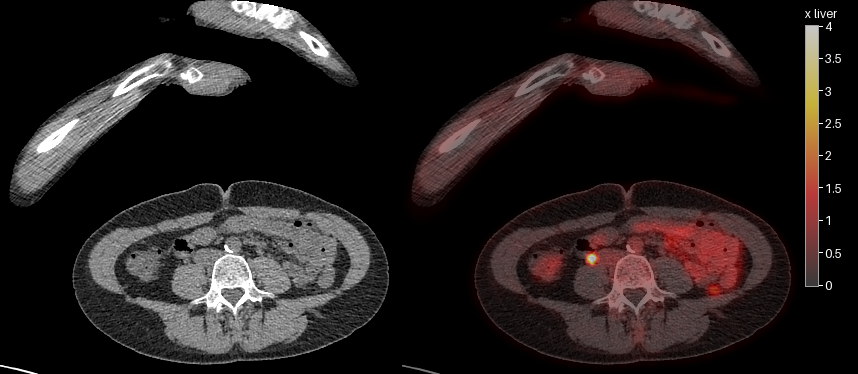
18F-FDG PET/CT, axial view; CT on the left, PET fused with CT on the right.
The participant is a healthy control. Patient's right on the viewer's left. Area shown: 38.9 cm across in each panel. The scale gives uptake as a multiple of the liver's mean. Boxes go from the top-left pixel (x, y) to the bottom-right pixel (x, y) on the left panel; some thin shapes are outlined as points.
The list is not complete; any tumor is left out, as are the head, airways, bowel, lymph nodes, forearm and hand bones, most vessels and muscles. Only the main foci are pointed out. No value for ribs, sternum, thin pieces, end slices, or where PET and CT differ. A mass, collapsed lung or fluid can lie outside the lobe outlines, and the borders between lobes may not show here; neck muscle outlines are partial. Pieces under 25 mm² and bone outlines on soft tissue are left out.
Abdomen.
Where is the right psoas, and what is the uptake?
At (173, 260) to (205, 297); mean uptake 0.2 times the liver's.
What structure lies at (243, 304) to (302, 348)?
Left deep back muscles, mean uptake 0.2 times the liver's.
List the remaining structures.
Right deep back muscles: (166, 309) to (232, 351); mean uptake 0.2 times the liver's
Aorta: (224, 236) to (242, 252)
Inferior vena cava: (197, 248) to (217, 259)
Left psoas: (254, 257) to (288, 291); mean uptake 0.2 times the liver's
Vertebra: outline (228, 254) (244, 258) (253, 285) (272, 296) (263, 296) (261, 300) (248, 297) (239, 304) (235, 314) (221, 300) (210, 307) (204, 302) (194, 303) (211, 288) (214, 263); mean uptake 0.6 times the liver's
There is also increased uptake at (184, 253) to (194, 264) (peak above 4 times the liver's mean, the top of the scale).